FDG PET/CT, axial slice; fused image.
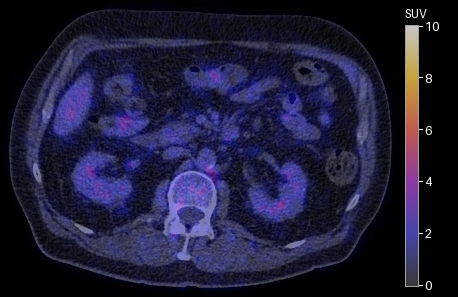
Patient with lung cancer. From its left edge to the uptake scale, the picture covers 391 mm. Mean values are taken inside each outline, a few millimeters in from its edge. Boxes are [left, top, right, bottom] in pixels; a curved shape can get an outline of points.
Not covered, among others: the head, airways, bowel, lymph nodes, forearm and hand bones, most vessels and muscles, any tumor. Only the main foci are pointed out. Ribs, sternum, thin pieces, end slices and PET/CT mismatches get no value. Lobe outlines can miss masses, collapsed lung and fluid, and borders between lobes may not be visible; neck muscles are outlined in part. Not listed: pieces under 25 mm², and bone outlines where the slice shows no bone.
Abdominal level.
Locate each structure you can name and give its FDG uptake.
Left kidney [247, 162, 306, 219]: SUVmean about 2.1. Right kidney, [70, 151, 131, 203], SUVmean about 2.2. Liver [53, 73, 92, 133]: SUVmean about 2.3. The pancreas is at [158, 122, 200, 144], SUVmean about 1.6. Aorta [195, 148, 216, 169]: SUVmean about 1.8. Inferior vena cava: [163, 147, 183, 158]. Left deep back muscles, [195, 231, 274, 270], SUVmean about 1.0. Right deep back muscles, [97, 227, 177, 263], SUVmean about 0.9. Left psoas: [218, 182, 228, 213]. The right psoas is at [154, 183, 165, 210]. Vertebrae (parts of two levels), [164, 171, 216, 238] and [174, 222, 183, 233] and [192, 225, 202, 235] and [178, 242, 189, 259], SUVmean about 2.0. The right ribs are at [33, 163, 40, 181] and [75, 224, 91, 232]. Left ribs at [358, 133, 366, 142] and [347, 194, 359, 209] and [287, 240, 305, 247].